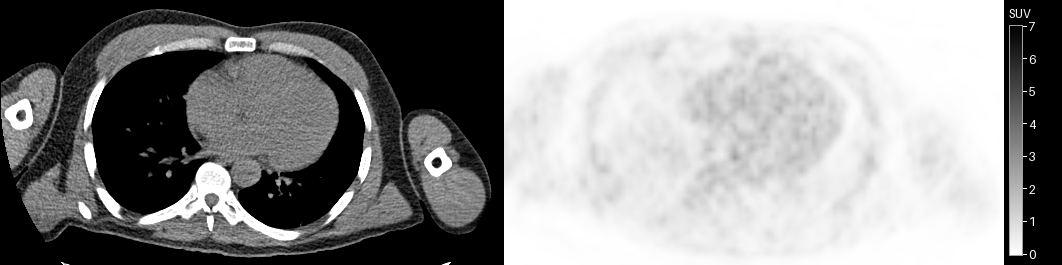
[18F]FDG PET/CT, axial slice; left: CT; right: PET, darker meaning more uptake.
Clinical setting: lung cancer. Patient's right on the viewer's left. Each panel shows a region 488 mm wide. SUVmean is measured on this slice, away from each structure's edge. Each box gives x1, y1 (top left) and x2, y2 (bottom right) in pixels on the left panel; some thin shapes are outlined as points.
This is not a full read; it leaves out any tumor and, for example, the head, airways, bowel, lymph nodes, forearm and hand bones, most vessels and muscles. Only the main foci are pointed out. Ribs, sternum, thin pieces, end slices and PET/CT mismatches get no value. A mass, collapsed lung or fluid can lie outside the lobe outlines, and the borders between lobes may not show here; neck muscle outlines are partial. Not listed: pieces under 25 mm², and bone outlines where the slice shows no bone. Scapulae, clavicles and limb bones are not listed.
Thoracic level.
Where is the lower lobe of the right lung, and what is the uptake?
At x1=92 y1=109 x2=202 y2=212; mean SUV 0.7.
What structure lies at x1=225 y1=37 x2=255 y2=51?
Sternum.
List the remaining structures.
Left ventricle: x1=248 y1=89 x2=327 y2=154; mean SUV 1.3
Middle lobe of the right lung: x1=95 y1=50 x2=220 y2=129; mean SUV 0.5
Vertebrae (parts of two levels): x1=183 y1=164 x2=237 y2=223 and x1=207 y1=217 x2=212 y2=229
Left atrium: x1=209 y1=121 x2=273 y2=154; mean SUV 1.3
Left ribs: x1=355 y1=92 x2=370 y2=131 and x1=358 y1=149 x2=370 y2=183 and outline 230,192 241,207 264,226 297,234 291,238 278,238 252,227 241,220 227,202 and x1=324 y1=193 x2=351 y2=223
Right paraspinal muscles: x1=167 y1=213 x2=205 y2=235; mean SUV 0.6
Aorta: x1=231 y1=159 x2=260 y2=188; mean SUV 1.3
Right ribs: x1=149 y1=47 x2=160 y2=54 and outline 100,84 103,84 102,89 94,105 91,121 84,129 87,104 97,85 and x1=86 y1=145 x2=96 y2=177 and outline 193,186 196,189 195,198 178,214 157,221 141,221 146,216 178,202 and x1=98 y1=189 x2=122 y2=218
Left paraspinal muscles: x1=215 y1=216 x2=254 y2=241; mean SUV 0.5
Right atrium: x1=188 y1=70 x2=239 y2=129; mean SUV 1.4
Heart muscle: outline 311,79 327,85 336,98 339,112 336,129 316,157 299,166 281,166 274,160 274,153 297,155 318,140 328,121 328,102 313,88 295,92 279,103 252,102 283,85; mean SUV 1.3
Right ventricle: x1=226 y1=55 x2=310 y2=101; mean SUV 1.2
Upper lobe of the left lung: outline 308,59 313,59 344,82 356,99 364,121 356,171 339,161 318,161 340,123 340,102 331,85 312,68; mean SUV 0.3
Lower lobe of the left lung: x1=238 y1=162 x2=356 y2=228; mean SUV 0.5